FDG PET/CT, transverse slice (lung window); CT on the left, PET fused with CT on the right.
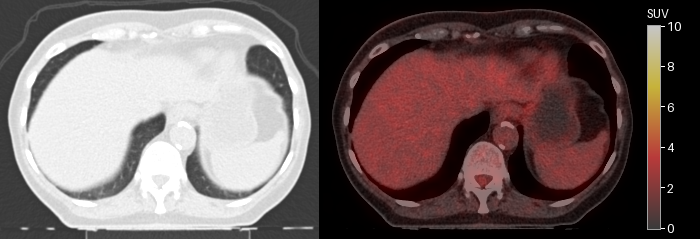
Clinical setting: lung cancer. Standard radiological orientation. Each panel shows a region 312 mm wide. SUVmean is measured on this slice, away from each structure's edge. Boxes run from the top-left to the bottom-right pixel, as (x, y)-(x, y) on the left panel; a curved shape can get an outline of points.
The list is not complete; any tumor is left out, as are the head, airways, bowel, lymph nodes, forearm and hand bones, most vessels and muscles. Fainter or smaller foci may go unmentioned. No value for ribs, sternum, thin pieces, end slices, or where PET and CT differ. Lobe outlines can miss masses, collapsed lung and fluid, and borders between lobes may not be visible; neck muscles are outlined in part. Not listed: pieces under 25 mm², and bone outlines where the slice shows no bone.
Level of the lung bases and upper abdomen.
On this slice:
Liver: (29, 48)-(219, 187); SUVmean about 2.2
Left lower lobe: outline (252, 45) (263, 45) (277, 56) (291, 90) (293, 130) (286, 155) (289, 118) (283, 98) (265, 78) (247, 70) (246, 53) and outline (195, 144) (200, 166) (213, 184) (230, 191) (249, 191) (263, 184) (262, 187) (242, 198) (201, 194) (190, 183) (186, 172) (187, 156); SUVmean about 0.2
Right lower lobe: outline (160, 113) (165, 116) (163, 129) (143, 147) (134, 175) (117, 194) (84, 200) (70, 197) (60, 189) (82, 191) (103, 184) (116, 175) (126, 157) (133, 128) and outline (93, 39) (99, 43) (81, 50) (52, 76) (26, 124) (30, 91) (41, 68) (67, 48); SUVmean about 0.4
Spleen: (210, 130)-(285, 189); SUVmean about 1.9
Stomach: (197, 75)-(257, 150); SUVmean about 1.0
Myocardium: (220, 51)-(236, 69)
Right ventricle: (195, 50)-(214, 63)
Aorta: (169, 122)-(196, 149); SUVmean about 1.6
Inferior vena cava: (137, 104)-(157, 117)
Left deep back muscles: (166, 195)-(220, 215); SUVmean about 0.8
Right deep back muscles: (103, 195)-(154, 214); SUVmean about 0.8
Vertebrae (parts of two levels): (140, 142)-(182, 198) and (149, 188)-(168, 212); SUVmean about 1.5
Right ribs: (47, 44)-(65, 57) and (27, 71)-(35, 86) and (21, 107)-(26, 124) and (26, 150)-(37, 170) and (136, 173)-(140, 179) and (73, 199)-(94, 206)
Left ribs: (266, 41)-(282, 57) and (289, 78)-(296, 92) and (294, 108)-(297, 126) and (281, 151)-(293, 172) and (180, 173)-(185, 180) and (229, 198)-(249, 206)